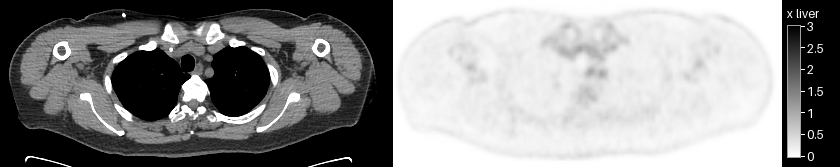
[18F]FDG PET/CT, axial slice; left: CT; right: PET, darker meaning more uptake.
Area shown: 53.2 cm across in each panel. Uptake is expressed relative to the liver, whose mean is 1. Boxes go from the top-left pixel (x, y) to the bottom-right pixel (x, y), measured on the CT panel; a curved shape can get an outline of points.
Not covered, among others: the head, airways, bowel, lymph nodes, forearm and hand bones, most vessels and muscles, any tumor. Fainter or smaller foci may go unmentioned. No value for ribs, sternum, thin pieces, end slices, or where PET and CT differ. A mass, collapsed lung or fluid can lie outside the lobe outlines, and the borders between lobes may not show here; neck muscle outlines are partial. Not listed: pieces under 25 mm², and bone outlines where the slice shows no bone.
Thoracic level.
[{"structure": "left upper lobe", "location": "(204, 48) to (268, 115)", "uptake": "mean uptake 0.2 times the liver's"}, {"structure": "right upper lobe", "location": "(113, 50) to (189, 119)", "uptake": "mean uptake 0.2 times the liver's"}, {"structure": "left deep back muscles", "location": "(195, 117) to (215, 130)", "uptake": "mean uptake 0.3 times the liver's"}, {"structure": "right deep back muscles", "location": "(168, 118) to (190, 133)", "uptake": "mean uptake 0.3 times the liver's"}, {"structure": "left clavicle", "location": "(206, 24) to (224, 43)", "uptake": "mean uptake 0.5 times the liver's"}, {"structure": "right clavicle", "location": "(160, 25) to (178, 42)", "uptake": "mean uptake 0.5 times the liver's"}, {"structure": "left humerus", "location": "(312, 39) to (329, 56)", "uptake": "mean uptake 0.3 times the liver's"}, {"structure": "right humerus", "location": "(53, 41) to (70, 59)", "uptake": "mean uptake 0.3 times the liver's"}, {"structure": "left scapula", "location": "outline (293, 92) (299, 95) (298, 99) (290, 102) (281, 115) (268, 127) (258, 131) (257, 128) (269, 124) (280, 114) (289, 95)"}, {"structure": "right scapula", "location": "outline (82, 93) (88, 93) (90, 95) (94, 110) (107, 124) (117, 131) (123, 131) (123, 133) (120, 135) (108, 128) (98, 118) (90, 103) (81, 98) (80, 96)"}, {"structure": "sternum", "location": "(196, 26) to (203, 34)"}, {"structure": "vertebrae (parts of three levels)", "location": "(184, 75) to (206, 86) and (183, 85) to (206, 100) and (171, 106) to (192, 121) and (197, 107) to (204, 109) and (198, 109) to (205, 114) and (207, 116) to (215, 121)", "uptake": "mean uptake 0.6 times the liver's"}, {"structure": "right ribs", "location": "(139, 42) to (155, 50) and (113, 53) to (126, 62) and (105, 76) to (110, 93) and (115, 105) to (132, 120) and (169, 105) to (180, 117)"}, {"structure": "left ribs", "location": "(230, 39) to (244, 47) and (252, 48) to (263, 54) and (269, 65) to (277, 84) and outline (264, 105) (258, 115) (240, 123) (218, 120) (215, 115) (217, 113) (232, 118) (241, 117)"}]